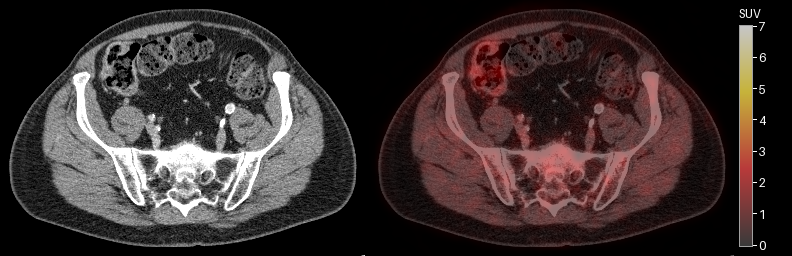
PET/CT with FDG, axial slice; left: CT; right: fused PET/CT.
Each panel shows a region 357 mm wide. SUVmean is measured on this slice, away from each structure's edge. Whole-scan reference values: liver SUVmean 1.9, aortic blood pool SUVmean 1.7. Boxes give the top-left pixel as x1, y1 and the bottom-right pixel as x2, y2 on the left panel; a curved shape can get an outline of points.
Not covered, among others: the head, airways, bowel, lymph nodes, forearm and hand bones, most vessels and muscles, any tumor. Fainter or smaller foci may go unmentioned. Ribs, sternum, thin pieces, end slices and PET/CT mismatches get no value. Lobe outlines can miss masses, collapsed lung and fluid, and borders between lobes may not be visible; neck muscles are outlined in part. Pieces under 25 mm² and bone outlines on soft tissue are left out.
The slice passes through the pelvis.
Outlined structures:
Left iliac artery: x1=225 y1=103 x2=234 y2=113
Right iliac artery: x1=148 y1=114 x2=155 y2=122
Left iliac vein: x1=216 y1=129 x2=226 y2=144
Right iliac vein: x1=145 y1=123 x2=155 y2=134
Left deep back muscles: x1=192 y1=206 x2=215 y2=222; SUVmean 0.6
Right deep back muscles: x1=152 y1=205 x2=180 y2=222; SUVmean 0.7
Left gluteus maximus: outline 298,171 308,172 308,181 297,193 251,218 236,218 238,211 256,194; SUVmean 0.8
Right gluteus maximus: x1=51 y1=166 x2=140 y2=224; SUVmean 0.8
Left gluteus medius: outline 301,92 308,94 317,105 320,147 308,161 256,187 256,177 264,163 301,124 298,99; SUVmean 0.9
Right gluteus medius: outline 51,105 60,108 64,125 75,141 114,168 117,175 114,182 104,181 75,165 59,161 45,150 44,123; SUVmean 0.8
Left gluteus minimus: x1=285 y1=112 x2=300 y2=139
Right gluteus minimus: outline 68,89 74,97 75,121 101,151 79,141 67,127 65,94; SUVmean 0.9
Left iliopsoas: x1=228 y1=86 x2=283 y2=148; SUVmean 0.7
Right iliopsoas: x1=85 y1=91 x2=143 y2=145; SUVmean 0.7
Left ilium: outline 275,72 289,74 291,125 260,158 246,198 231,210 225,210 225,200 238,178 245,154 264,148 281,128 284,105 281,92 273,81; SUVmean 1.1
Right ilium: outline 79,72 89,74 83,94 90,127 108,145 132,149 131,159 140,183 143,205 136,204 128,196 112,155 91,139 76,119 73,75; SUVmean 1.1
Sacrum: x1=133 y1=140 x2=243 y2=216; SUVmean 1.0